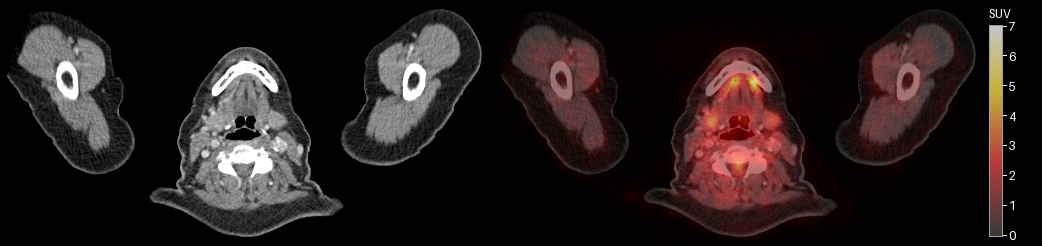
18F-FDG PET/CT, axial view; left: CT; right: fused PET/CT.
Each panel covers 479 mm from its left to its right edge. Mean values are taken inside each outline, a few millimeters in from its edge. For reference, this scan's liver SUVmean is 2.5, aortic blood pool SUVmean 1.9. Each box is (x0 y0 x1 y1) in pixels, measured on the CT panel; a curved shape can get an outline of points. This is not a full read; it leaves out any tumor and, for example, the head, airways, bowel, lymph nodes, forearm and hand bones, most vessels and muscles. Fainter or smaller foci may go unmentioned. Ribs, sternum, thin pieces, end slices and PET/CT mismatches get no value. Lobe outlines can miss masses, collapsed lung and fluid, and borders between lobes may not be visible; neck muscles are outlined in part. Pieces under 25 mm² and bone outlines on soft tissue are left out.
Level of the middle cervical spine.
[{"structure": "left humerus", "location": "(403 62 425 100)", "uptake": "mean SUV 0.9"}, {"structure": "right humerus", "location": "(56 61 77 99)", "uptake": "mean SUV 0.8"}, {"structure": "cervical vertebra", "location": "(218 146 271 176)", "uptake": "mean SUV 2.6"}]
A focus of increased uptake lies at the level of the middle of the neck, over 4 cm in front of the spine, at (254 77 265 91); SUV up to 6.3 here. Focal uptake at the level of the middle of the neck, over 4 cm in front of the spine, near the midline, at (235 76 245 87): SUV up to 4.9 here. There is a focus of increased uptake at the level of the middle of the neck, right of the midline, in front of the spine (SUV up to 3.8 here), at (214 119 219 124).